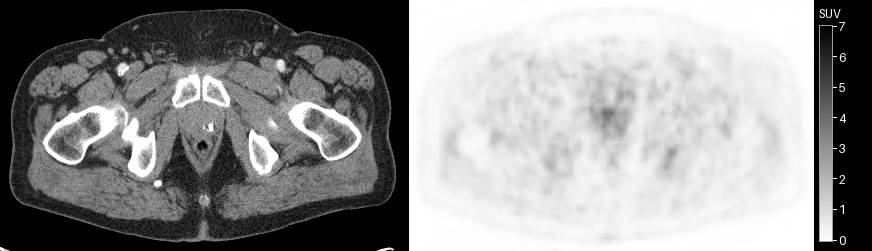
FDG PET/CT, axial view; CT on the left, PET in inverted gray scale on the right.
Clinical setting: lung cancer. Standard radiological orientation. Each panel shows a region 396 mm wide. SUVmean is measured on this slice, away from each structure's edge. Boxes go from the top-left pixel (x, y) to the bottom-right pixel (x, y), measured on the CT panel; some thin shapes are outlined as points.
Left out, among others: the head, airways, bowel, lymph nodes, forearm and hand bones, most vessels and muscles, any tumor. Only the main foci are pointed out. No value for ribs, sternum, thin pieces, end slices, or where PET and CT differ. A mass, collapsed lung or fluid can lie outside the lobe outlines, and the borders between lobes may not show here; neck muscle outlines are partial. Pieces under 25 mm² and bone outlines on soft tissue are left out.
Pelvic level.
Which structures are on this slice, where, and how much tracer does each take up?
On this slice:
Right femoral artery: (117, 64) to (127, 73)
Right femoral vein: (131, 65) to (138, 73)
Left gluteus maximus: (223, 157) to (372, 217); mean SUV 0.6
Right gluteus maximus: (34, 162) to (181, 218); mean SUV 0.6
Left iliopsoas muscle: (291, 71) to (326, 100); mean SUV 0.8
Right iliopsoas muscle: (80, 73) to (113, 98); mean SUV 0.8
Left ischium: (248, 130) to (276, 175); mean SUV 1.6
Left pubis: (202, 73) to (229, 107); mean SUV 1.9
Right ischium: (128, 131) to (155, 177); mean SUV 1.5
Right pubis: (173, 71) to (199, 107); mean SUV 1.7
Coccyx or lowest sacrum: (200, 196) to (207, 204)
Left femur: (286, 101) to (360, 160); mean SUV 0.7
Right femur: (43, 102) to (129, 164); mean SUV 0.7